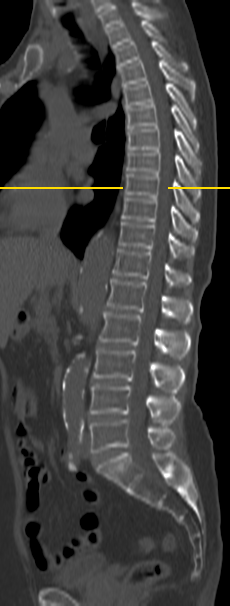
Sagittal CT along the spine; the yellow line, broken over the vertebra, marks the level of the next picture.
The slice is at T9.
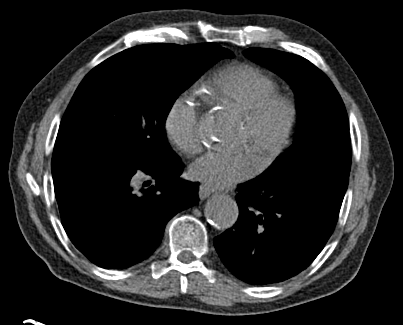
CT, axial slice, soft-tissue window.
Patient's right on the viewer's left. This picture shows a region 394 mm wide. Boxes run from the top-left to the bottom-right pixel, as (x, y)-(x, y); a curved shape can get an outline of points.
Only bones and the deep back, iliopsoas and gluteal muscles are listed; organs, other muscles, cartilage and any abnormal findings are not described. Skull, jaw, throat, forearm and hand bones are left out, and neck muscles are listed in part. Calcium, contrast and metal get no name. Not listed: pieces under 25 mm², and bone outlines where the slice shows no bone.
| Structure | Location |
|---|---|
| part of T8 | (180, 276)-(185, 289) |
| T9 | (152, 216)-(214, 281) |
| left rib 5 | (316, 62)-(324, 69) |
| left rib 6 | (349, 113)-(359, 160) |
| left rib 7 | (339, 191)-(350, 226) |
| left rib 8 | (308, 242)-(335, 275) |
| left rib 9 | (243, 288)-(279, 297) |
| right rib 5 | outline (126, 36) (131, 42) (130, 46) (112, 53) (92, 66) (91, 62) (95, 56) |
| right rib 6 | (46, 116)-(59, 155) |
| right rib 7 | (45, 174)-(53, 206) |
| right rib 8 | (52, 217)-(71, 253) |
| right rib 9 | (94, 268)-(130, 278) |
| sternum | (202, 25)-(244, 43) |
| right scapula | (27, 175)-(38, 193) |
| left paraspinal muscles | (189, 274)-(233, 300) |
| right paraspinal muscles | (134, 273)-(179, 293) |